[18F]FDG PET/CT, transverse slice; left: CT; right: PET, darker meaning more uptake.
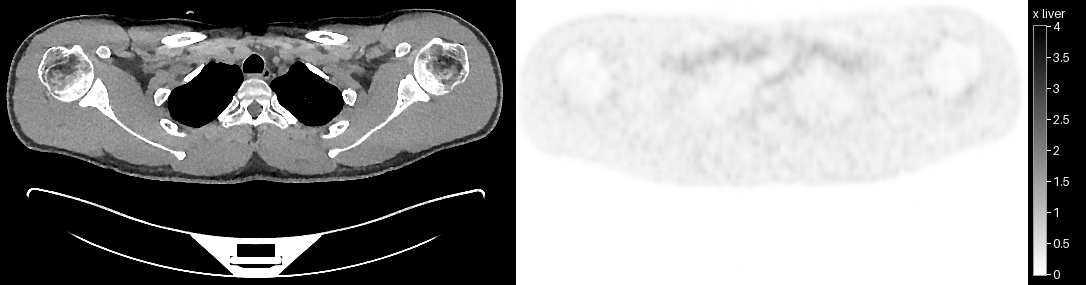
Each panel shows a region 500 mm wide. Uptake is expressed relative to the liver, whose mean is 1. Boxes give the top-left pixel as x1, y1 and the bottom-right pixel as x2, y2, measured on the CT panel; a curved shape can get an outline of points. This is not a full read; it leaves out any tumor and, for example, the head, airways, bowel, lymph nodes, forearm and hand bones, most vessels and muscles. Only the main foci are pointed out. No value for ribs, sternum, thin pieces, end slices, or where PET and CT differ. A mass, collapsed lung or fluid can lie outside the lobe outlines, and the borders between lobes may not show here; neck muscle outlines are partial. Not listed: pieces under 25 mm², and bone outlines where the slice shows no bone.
The slice passes through the thoracic inlet.
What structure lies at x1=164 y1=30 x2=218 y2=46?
Right clavicle, mean uptake 0.1 times the liver's.
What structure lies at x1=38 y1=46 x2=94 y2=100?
Right humerus, mean uptake 0.1 times the liver's.
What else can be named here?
Left ribs: x1=306 y1=64 x2=328 y2=78 and x1=341 y1=88 x2=356 y2=104 and x1=271 y1=95 x2=300 y2=125 and x1=321 y1=121 x2=347 y2=137
Right upper lobe: x1=166 y1=61 x2=243 y2=128; mean uptake 0.2 times the liver's
Left deep back muscles: x1=258 y1=124 x2=288 y2=151; mean uptake 0.3 times the liver's
Left upper lobe: x1=270 y1=61 x2=344 y2=126; mean uptake 0.2 times the liver's
Right scapula: outline 96,78 102,81 109,106 118,121 144,140 183,153 183,158 138,139 97,109 81,106 78,100 and x1=98 y1=49 x2=106 y2=56; mean uptake 0.4 times the liver's
Left scapula: outline 410,73 429,93 429,99 408,106 360,145 330,157 332,150 354,146 393,114 398,105 399,87 and x1=399 y1=44 x2=409 y2=54; mean uptake 0.4 times the liver's
Vertebrae (parts of two levels): x1=241 y1=80 x2=269 y2=91 and x1=224 y1=95 x2=286 y2=131; mean uptake 0.4 times the liver's
Left humerus: x1=414 y1=38 x2=469 y2=94; mean uptake 0.1 times the liver's
Right deep back muscles: x1=218 y1=124 x2=250 y2=152; mean uptake 0.4 times the liver's
Right ribs: x1=184 y1=65 x2=203 y2=81 and x1=155 y1=88 x2=170 y2=106 and x1=218 y1=96 x2=238 y2=120 and x1=161 y1=119 x2=185 y2=135
Left clavicle: x1=288 y1=29 x2=344 y2=43; mean uptake 0.1 times the liver's